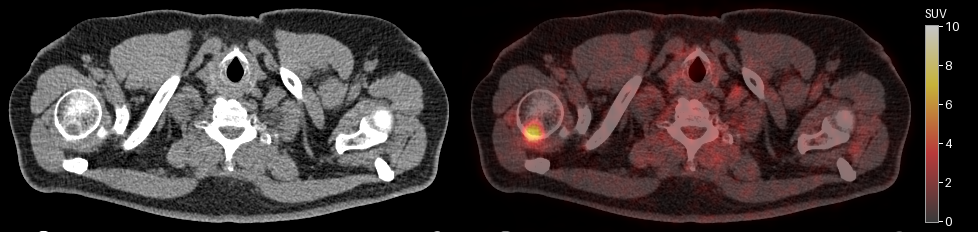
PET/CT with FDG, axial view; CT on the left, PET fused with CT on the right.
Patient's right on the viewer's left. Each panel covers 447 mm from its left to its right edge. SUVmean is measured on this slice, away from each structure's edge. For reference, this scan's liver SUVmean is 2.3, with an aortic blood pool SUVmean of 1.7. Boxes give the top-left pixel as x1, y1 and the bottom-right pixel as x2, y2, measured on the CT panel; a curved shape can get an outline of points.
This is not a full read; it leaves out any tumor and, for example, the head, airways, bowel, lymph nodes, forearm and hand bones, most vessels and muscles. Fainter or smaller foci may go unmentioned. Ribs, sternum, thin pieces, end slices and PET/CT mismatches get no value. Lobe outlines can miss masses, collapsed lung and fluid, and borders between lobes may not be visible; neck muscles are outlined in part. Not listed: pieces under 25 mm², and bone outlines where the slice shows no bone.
Lower neck.
Right thyroid lobe at x1=210 y1=70 x2=216 y2=85. The left deep back muscles (part) are at x1=237 y1=143 x2=265 y2=175, SUVmean 1.9. Right deep back muscles (part) x1=192 y1=137 x2=220 y2=169: SUVmean 1.2. Left clavicle x1=280 y1=67 x2=302 y2=98: SUVmean 0.9. The right clavicle is at outline 174,75 178,75 179,80 155,122 140,142 125,149 123,140 139,126 159,90, SUVmean 1.0. Left humerus: x1=368 y1=107 x2=392 y2=131. Right humerus, x1=54 y1=89 x2=101 y2=141, SUVmean 0.9 outside the focus. Left scapula x1=336 y1=116 x2=388 y2=153 and x1=374 y1=157 x2=393 y2=180: SUVmean 1.0. The right scapula is at x1=90 y1=108 x2=127 y2=140 and x1=63 y1=158 x2=87 y2=173, SUVmean 0.7. Vertebrae (parts of three levels), x1=217 y1=99 x2=239 y2=109 and outline 215,105 222,110 221,113 236,111 239,106 249,116 250,125 255,119 265,125 265,129 256,130 253,138 240,142 229,161 224,146 205,129 195,125 203,120 213,122 and x1=261 y1=134 x2=269 y2=142, SUVmean 1.5.
Focal uptake at the edge of the right humerus, at x1=61 y1=123 x2=80 y2=145: peak SUV 7.5 in this picture.